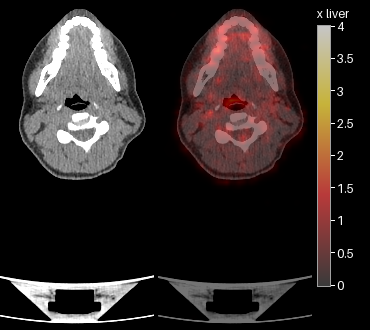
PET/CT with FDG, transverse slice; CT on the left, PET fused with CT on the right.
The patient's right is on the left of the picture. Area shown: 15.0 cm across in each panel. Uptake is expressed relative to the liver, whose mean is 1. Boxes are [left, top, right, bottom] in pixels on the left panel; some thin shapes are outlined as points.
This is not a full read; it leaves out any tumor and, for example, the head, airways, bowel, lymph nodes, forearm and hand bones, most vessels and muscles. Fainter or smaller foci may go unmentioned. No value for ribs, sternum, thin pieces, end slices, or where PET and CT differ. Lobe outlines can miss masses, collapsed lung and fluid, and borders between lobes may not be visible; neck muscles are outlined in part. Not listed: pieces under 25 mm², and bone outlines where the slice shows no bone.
Level of the middle cervical spine.
Cervical vertebrae (parts of two levels): [73, 113, 87, 121] and outline 91,118 95,118 96,124 106,121 107,130 100,133 87,150 72,138 66,143 57,138 57,131 62,130 76,141 89,141 97,128 83,125 and [68, 124, 78, 129].
There is a focus of increased uptake at the level of the middle of the neck, over 4 cm in front of the spine (peak uptake 1.6 times the liver's mean), at [56, 46, 61, 52].